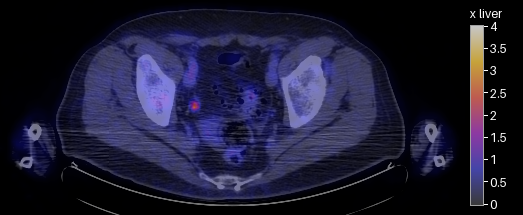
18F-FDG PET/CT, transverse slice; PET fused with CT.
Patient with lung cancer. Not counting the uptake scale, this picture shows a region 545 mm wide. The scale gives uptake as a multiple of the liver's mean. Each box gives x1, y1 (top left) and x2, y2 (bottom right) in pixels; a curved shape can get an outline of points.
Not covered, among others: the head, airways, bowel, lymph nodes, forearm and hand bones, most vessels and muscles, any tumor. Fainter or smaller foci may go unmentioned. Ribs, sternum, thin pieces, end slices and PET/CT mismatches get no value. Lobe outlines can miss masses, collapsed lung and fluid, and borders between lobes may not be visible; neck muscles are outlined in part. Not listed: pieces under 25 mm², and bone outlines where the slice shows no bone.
The slice passes through the pelvis.
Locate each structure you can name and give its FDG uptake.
Structures:
- Left external iliac artery: x1=269 y1=58 x2=277 y2=68
- Right external iliac artery: x1=188 y1=59 x2=196 y2=73
- Left external iliac vein: x1=265 y1=69 x2=276 y2=86
- Right external iliac vein: x1=184 y1=72 x2=194 y2=87
- Left gluteus maximus: outline 371,113 373,116 370,127 357,142 335,150 283,177 272,178 269,175 272,167 281,158 311,137 341,122; about 0.3 x liver
- Right gluteus maximus: outline 87,107 107,119 124,122 145,137 170,149 189,165 200,182 184,179 97,137 87,127; about 0.4 x liver
- Left gluteus medius: x1=329 y1=59 x2=372 y2=122; about 0.3 x liver
- Right gluteus medius: x1=85 y1=56 x2=119 y2=118; about 0.4 x liver
- Left gluteus minimus: x1=316 y1=58 x2=343 y2=120; about 0.4 x liver
- Right gluteus minimus: x1=113 y1=55 x2=144 y2=117; about 0.5 x liver
- Left iliopsoas muscle: x1=277 y1=39 x2=328 y2=75; about 0.4 x liver
- Right iliopsoas muscle: x1=135 y1=41 x2=181 y2=80; about 0.5 x liver
- Left iliac bone and acetabulum: x1=282 y1=56 x2=325 y2=127; about 0.5 x liver
- Right iliac bone: x1=136 y1=55 x2=174 y2=125; about 0.8 x liver
- Sacrum: outline 200,171 211,178 218,176 246,178 256,173 260,176 241,184 238,189 235,189 234,183 225,184 219,188 211,181 200,177 198,173
Further areas of uptake in the abdomen or pelvis: x1=193 y1=103 x2=196 y2=108; up to 2.5 x liver.